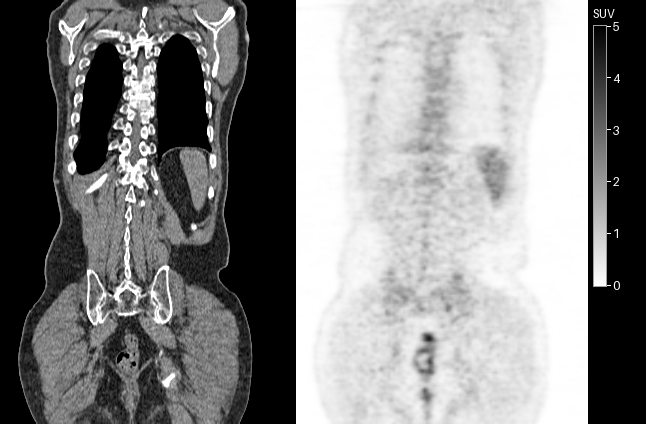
PET/CT with FDG, coronal view; left: CT; right: PET, darker meaning more uptake.
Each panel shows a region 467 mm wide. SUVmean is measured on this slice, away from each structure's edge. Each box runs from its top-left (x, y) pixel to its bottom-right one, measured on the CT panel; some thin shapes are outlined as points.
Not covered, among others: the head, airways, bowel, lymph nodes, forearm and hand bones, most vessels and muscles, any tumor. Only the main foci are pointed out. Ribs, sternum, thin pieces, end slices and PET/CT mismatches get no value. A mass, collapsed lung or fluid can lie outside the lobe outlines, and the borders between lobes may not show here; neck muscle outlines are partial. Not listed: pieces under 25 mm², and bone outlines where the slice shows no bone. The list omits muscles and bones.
The plane lies in the back part of the trunk.
The left lower lobe is at (157, 36) to (209, 157), SUVmean about 0.4. Right lower lobe, (74, 62) to (122, 172), SUVmean about 0.5. The right upper lobe is at (91, 45) to (118, 68). The spleen is at (180, 150) to (207, 209), SUVmean about 2.0.
There is increased uptake at (130, 336) to (134, 340) (peak SUV 4.5 in this picture).